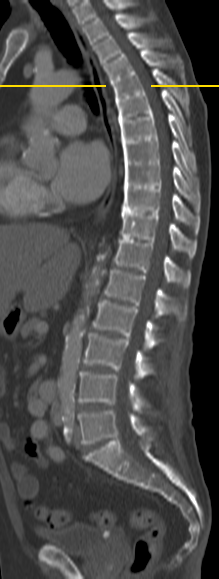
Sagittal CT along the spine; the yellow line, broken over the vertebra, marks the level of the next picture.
The line runs through the body of T5.
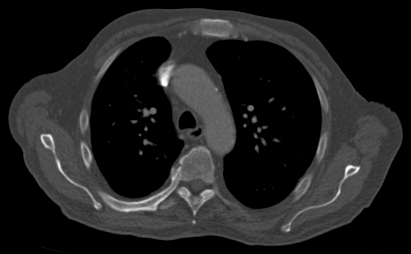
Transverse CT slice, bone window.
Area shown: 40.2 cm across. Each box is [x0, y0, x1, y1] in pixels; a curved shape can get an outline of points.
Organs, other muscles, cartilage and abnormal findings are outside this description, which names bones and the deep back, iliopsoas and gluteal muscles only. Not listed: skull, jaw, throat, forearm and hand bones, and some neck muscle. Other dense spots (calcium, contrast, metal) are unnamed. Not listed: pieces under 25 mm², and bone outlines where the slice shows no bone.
| Structure | Location |
|---|---|
| T5 vertebra | [177, 147, 215, 182] and outline 206,189 210,189 213,196 205,200 195,214 185,198 180,196 177,191 188,192 191,198 205,194 |
| part of T6 | [162, 200, 173, 208] and [179, 187, 188, 191] |
| left 3rd rib | [314, 78, 327, 111] |
| left 4th rib | [317, 133, 325, 162] |
| left 5th rib | [292, 175, 310, 200] |
| right 3rd rib | [95, 50, 118, 80] |
| right 4th rib | [80, 110, 87, 134] |
| right 5th rib | [82, 143, 91, 168] |
| right 6th rib | outline 174,178 176,188 152,210 122,211 109,205 100,194 136,203 165,189 |
| sternum | [198, 19, 232, 37] |
| left scapula | outline 349,164 358,166 359,169 342,183 340,192 333,201 304,210 293,219 289,230 282,228 301,210 329,201 335,195 345,167 |
| right scapula | outline 44,133 52,136 55,153 64,173 74,182 87,188 100,203 100,208 94,206 82,188 71,183 59,171 52,152 40,140 40,135 |
| left deep back muscles | [200, 204, 231, 223] |
| right deep back muscles | [159, 203, 188, 222] |